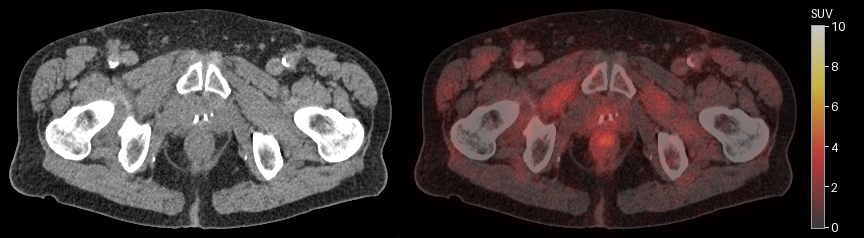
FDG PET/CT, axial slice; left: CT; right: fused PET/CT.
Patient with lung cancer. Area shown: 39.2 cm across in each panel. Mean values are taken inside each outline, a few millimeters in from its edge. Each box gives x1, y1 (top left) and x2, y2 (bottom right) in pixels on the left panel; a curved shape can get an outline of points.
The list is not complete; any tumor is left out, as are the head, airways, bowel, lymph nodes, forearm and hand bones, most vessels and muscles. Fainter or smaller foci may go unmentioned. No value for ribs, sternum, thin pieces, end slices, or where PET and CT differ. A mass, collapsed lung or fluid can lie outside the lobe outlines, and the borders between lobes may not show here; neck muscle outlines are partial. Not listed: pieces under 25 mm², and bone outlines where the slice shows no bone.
The slice passes through the pelvis.
[{"structure": "left femoral artery", "location": "x1=285 y1=59 x2=292 y2=66"}, {"structure": "right femoral artery", "location": "x1=108 y1=54 x2=119 y2=66"}, {"structure": "left femoral vein", "location": "x1=266 y1=59 x2=282 y2=73"}, {"structure": "right femoral vein", "location": "x1=122 y1=51 x2=138 y2=64"}, {"structure": "left gluteus maximus", "location": "x1=216 y1=167 x2=348 y2=213", "uptake": "SUVmean about 0.6"}, {"structure": "right gluteus maximus", "location": "x1=51 y1=159 x2=179 y2=212", "uptake": "SUVmean about 0.6"}, {"structure": "left iliopsoas", "location": "x1=296 y1=79 x2=327 y2=101", "uptake": "SUVmean about 0.9"}, {"structure": "right iliopsoas", "location": "x1=75 y1=73 x2=107 y2=96", "uptake": "SUVmean about 0.8"}, {"structure": "left ischium", "location": "x1=252 y1=131 x2=282 y2=179", "uptake": "SUVmean about 1.0"}, {"structure": "left hip bone", "location": "x1=205 y1=64 x2=230 y2=98", "uptake": "SUVmean about 1.1"}, {"structure": "right ischium", "location": "x1=119 y1=122 x2=150 y2=172", "uptake": "SUVmean about 0.7"}, {"structure": "right pubic bone", "location": "x1=177 y1=62 x2=202 y2=93", "uptake": "SUVmean about 1.3"}, {"structure": "left femur", "location": "x1=293 y1=106 x2=363 y2=161", "uptake": "SUVmean about 0.3"}, {"structure": "right femur", "location": "x1=46 y1=99 x2=115 y2=160", "uptake": "SUVmean about 0.4"}]